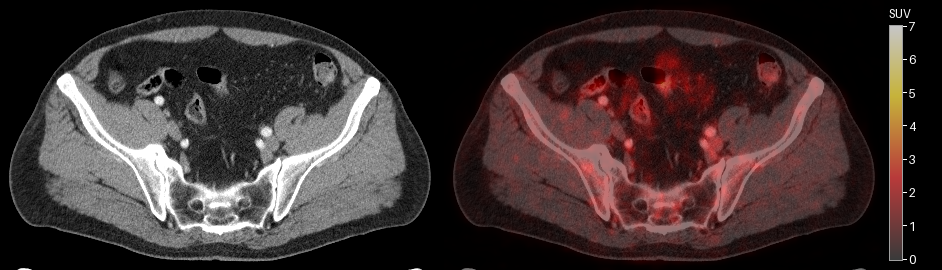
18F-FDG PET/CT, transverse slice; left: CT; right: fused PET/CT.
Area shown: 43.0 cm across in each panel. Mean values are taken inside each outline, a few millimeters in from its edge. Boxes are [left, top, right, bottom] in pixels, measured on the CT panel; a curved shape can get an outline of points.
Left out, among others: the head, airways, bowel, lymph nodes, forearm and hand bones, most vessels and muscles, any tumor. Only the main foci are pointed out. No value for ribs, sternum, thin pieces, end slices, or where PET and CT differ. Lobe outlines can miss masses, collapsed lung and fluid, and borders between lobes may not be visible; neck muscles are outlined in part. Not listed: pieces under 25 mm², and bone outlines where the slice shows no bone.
Pelvis.
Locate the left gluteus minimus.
Outline 374,97 377,99 376,109 362,135 350,149 338,155 357,133 361,114.
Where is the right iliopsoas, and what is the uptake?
At [84, 90, 165, 145]; SUVmean 0.9.
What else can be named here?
Left iliopsoas: [274, 83, 362, 153]; SUVmean 0.7
Sacrum: [157, 153, 279, 235]; SUVmean 1.1
Left ilium: outline 369,77 379,82 379,90 363,108 356,132 339,150 305,174 293,202 277,221 274,200 280,163 287,157 308,153 331,142 343,130 360,101 364,83; SUVmean 1.2
Left deep back muscles: [234, 231, 253, 242]
Right gluteus medius: [41, 113, 137, 192]; SUVmean 0.7
Right gluteus minimus: outline 61,96 74,106 85,129 105,148 106,153 95,149 77,135 61,105; SUVmean 1.0
Left gluteus medius: outline 383,103 390,106 393,114 399,167 390,175 335,185 298,201 304,182 312,174 353,150 361,141; SUVmean 0.7
Left iliac vein: [264, 137, 279, 152]
Left iliac artery: [261, 126, 271, 136]
Right iliac vein: [166, 120, 180, 139]
Right ilium: outline 66,73 109,133 137,150 147,145 157,146 154,167 162,174 165,183 165,218 158,218 150,209 132,166 87,130 77,106 58,85 57,80; SUVmean 1.3
Left gluteus maximus: [270, 186, 396, 242]; SUVmean 0.5
Right iliac artery: [154, 96, 163, 104]
Right gluteus maximus: outline 50,179 88,183 131,200 173,234 176,241 173,244 152,241 114,222 75,209 49,192 47,180; SUVmean 0.5
Right deep back muscles: [184, 228, 213, 241]